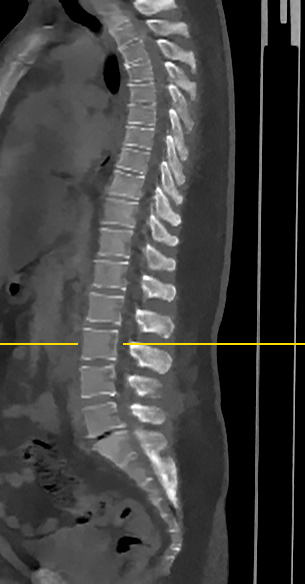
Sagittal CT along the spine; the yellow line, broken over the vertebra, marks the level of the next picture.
The line crosses the L3 vertebral body.
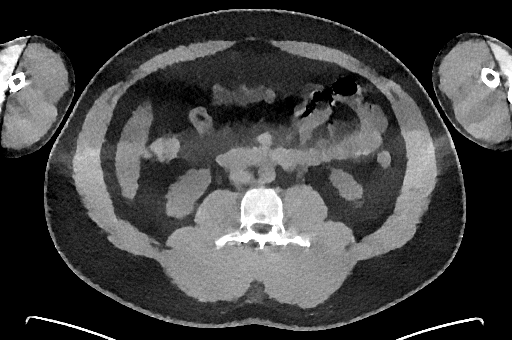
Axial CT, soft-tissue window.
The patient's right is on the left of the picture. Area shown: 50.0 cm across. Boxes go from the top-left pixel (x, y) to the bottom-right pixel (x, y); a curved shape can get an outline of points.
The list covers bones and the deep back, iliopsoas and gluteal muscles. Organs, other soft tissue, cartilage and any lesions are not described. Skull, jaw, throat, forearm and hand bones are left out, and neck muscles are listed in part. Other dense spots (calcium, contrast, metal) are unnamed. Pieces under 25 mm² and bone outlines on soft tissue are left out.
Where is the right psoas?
At (195, 191) to (237, 230).
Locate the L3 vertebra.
Outline (252, 189) (272, 191) (281, 202) (284, 230) (309, 240) (309, 245) (291, 241) (279, 244) (269, 239) (261, 251) (255, 239) (229, 239) (216, 244) (215, 240) (237, 231) (242, 224) (241, 202).
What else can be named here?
Right deep back muscles: (169, 246) to (256, 297)
Left deep back muscles: (266, 243) to (345, 302)
Left psoas: (284, 186) to (323, 230)